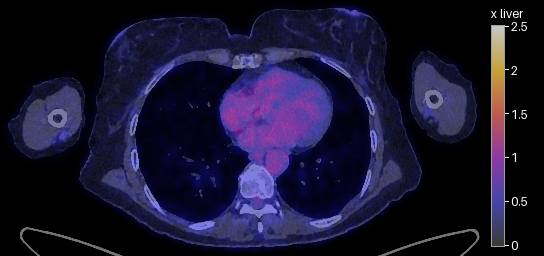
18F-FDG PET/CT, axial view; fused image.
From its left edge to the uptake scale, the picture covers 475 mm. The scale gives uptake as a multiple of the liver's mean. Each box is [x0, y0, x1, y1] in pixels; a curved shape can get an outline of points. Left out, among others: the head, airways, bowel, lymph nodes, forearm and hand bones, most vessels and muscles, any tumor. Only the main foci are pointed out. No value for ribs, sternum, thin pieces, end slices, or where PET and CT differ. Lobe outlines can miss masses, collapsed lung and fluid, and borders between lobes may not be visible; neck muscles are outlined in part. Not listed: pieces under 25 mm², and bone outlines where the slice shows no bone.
Thoracic level.
The left lower lobe is at [276, 121, 371, 217], mean uptake 0.2 times the liver's. Right lower lobe, [137, 126, 248, 222], mean uptake 0.2 times the liver's. Right middle lobe [137, 61, 240, 137]: mean uptake 0.1 times the liver's. Left upper lobe outline 298,58 321,61 348,77 366,103 368,120 358,120 326,136 335,116 335,95 326,81: mean uptake 0.1 times the liver's. Myocardium outline 309,78 317,79 327,87 333,101 333,118 316,143 300,146 297,139 316,132 325,118 326,104 320,90 306,86 288,103 269,104 292,85: mean uptake 0.6 times the liver's. The left atrium is at [240, 121, 296, 151], mean uptake 0.9 times the liver's. Right atrium, [217, 90, 256, 131], mean uptake 0.8 times the liver's. Left ventricle, [266, 87, 325, 138], mean uptake 0.8 times the liver's. The right ventricle is at [246, 67, 304, 106], mean uptake 0.8 times the liver's. Aorta, [266, 151, 289, 174], mean uptake 0.8 times the liver's. The left deep back muscles are at [265, 215, 305, 234], mean uptake 0.3 times the liver's. Right deep back muscles, [217, 216, 256, 235], mean uptake 0.3 times the liver's. The left humerus is at [425, 89, 443, 108], mean uptake 0.2 times the liver's. The right humerus is at [47, 108, 66, 127], mean uptake 0.2 times the liver's. Sternum at [235, 55, 258, 67]. Vertebrae (parts of two levels): [241, 169, 274, 197] and [241, 206, 275, 217] and [258, 223, 263, 231]. Right ribs at [146, 69, 168, 92] and [131, 113, 137, 134] and [131, 149, 137, 169] and [145, 184, 162, 212] and [188, 221, 216, 229]. Left ribs at [320, 58, 350, 77] and [365, 96, 373, 114] and [371, 130, 376, 151] and [362, 170, 370, 195] and [311, 215, 341, 226].